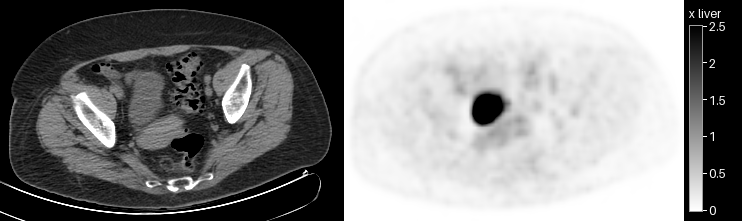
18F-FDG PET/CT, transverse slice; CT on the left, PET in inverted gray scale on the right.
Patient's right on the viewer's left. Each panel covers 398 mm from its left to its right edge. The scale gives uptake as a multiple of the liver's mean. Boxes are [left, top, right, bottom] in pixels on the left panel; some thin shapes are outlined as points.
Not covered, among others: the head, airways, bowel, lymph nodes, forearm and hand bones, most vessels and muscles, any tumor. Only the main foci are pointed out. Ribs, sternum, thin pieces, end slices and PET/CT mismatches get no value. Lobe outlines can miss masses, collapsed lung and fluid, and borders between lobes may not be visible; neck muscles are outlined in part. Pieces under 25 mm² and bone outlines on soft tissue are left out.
Pelvic level.
The bladder is at [132, 75, 156, 113], peak above the display maximum of 2.5 x liver. Left external iliac artery: [204, 75, 210, 83]. The right external iliac artery is at [109, 86, 114, 92]. Left external iliac vein: [205, 84, 212, 96]. Right external iliac vein at [114, 89, 122, 98]. Left gluteus maximus outline 284,115 288,118 288,129 279,142 230,175 217,175 219,163 252,130 268,119: about 0.2 x liver. Right gluteus maximus, [52, 148, 145, 189], about 0.3 x liver. The left gluteus medius is at [244, 65, 290, 128], about 0.2 x liver. Right gluteus medius, [39, 106, 79, 148], about 0.3 x liver. The left gluteus minimus is at outline 262,65 269,66 265,85 255,107 246,116 245,111 255,87 256,71, about 0.2 x liver. Right gluteus minimus outline 58,99 68,103 97,142 82,135 63,116 55,104: about 0.3 x liver. Left iliopsoas muscle outline 250,50 255,60 243,64 229,86 222,93 218,93 212,83 215,73: about 0.2 x liver. Right iliopsoas muscle [64, 83, 115, 116]: about 0.3 x liver. Left iliac bone [222, 65, 251, 123]: about 0.4 x liver. The right iliac bone is at [73, 93, 114, 147], about 0.4 x liver. Sacrum at [167, 174, 212, 191] and [146, 180, 160, 186].
Increased uptake in or close to the bladder lies at [128, 93, 159, 124]; peak above the display maximum of 2.5 x liver.